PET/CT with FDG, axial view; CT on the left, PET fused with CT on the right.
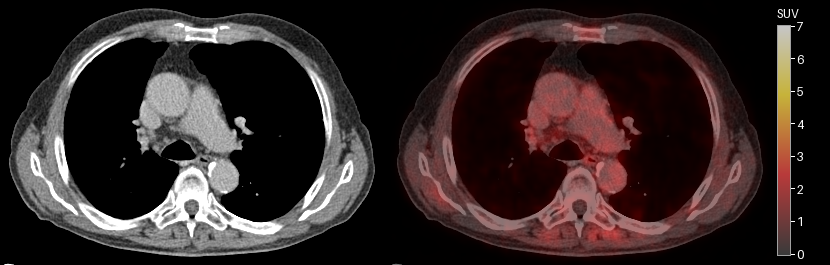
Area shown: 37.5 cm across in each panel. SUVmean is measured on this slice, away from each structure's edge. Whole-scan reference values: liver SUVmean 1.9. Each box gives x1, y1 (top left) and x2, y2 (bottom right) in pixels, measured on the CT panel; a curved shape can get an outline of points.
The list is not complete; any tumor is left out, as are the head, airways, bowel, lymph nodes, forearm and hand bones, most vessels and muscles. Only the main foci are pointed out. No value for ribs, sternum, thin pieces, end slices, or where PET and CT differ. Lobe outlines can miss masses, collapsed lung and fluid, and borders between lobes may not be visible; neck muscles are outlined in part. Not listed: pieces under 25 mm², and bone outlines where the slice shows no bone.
Thoracic level.
Anatomy and uptake:
- Lower lobe of the left lung: x1=222 y1=165 x2=314 y2=221; mean SUV 0.5, well below the liver
- Lower lobe of the right lung: x1=142 y1=196 x2=164 y2=213
- Upper lobe of the left lung: x1=190 y1=42 x2=323 y2=176; mean SUV 0.3, well below the liver
- Upper lobe of the right lung: x1=64 y1=40 x2=177 y2=218; mean SUV 0.4, well below the liver
- Aorta: x1=148 y1=73 x2=189 y2=115 and x1=208 y1=159 x2=238 y2=193; mean SUV 1.3, below the liver
- Pulmonary artery: x1=179 y1=85 x2=233 y2=152; mean SUV 1.4, below the liver
- Left paraspinal muscles: x1=196 y1=225 x2=230 y2=243; mean SUV 1.8
- Right paraspinal muscles: x1=150 y1=223 x2=186 y2=243; mean SUV 1.2
- Left scapula: outline 348,162 352,164 352,174 349,180 336,188 323,207 300,219 304,211 315,209 324,201 338,183
- Right scapula: outline 32,154 37,157 44,177 51,182 56,194 71,205 77,211 76,213 57,200 45,180 33,172 30,160
- Sternum: x1=184 y1=26 x2=218 y2=41
- Vertebrae (parts of two levels): x1=179 y1=168 x2=206 y2=182 and outline 178,180 181,191 201,190 206,183 207,209 226,225 224,229 216,229 209,222 196,218 199,202 195,198 183,202 186,218 170,222 161,229 158,227 156,223 176,207 178,193 174,188 and x1=187 y1=223 x2=195 y2=235; mean SUV 1.2
- Right ribs: outline 108,40 116,41 97,53 68,84 77,63 94,48 and x1=56 y1=137 x2=67 y2=182 and outline 170,192 174,196 174,205 170,209 165,211 156,221 151,220 149,217 140,219 134,219 133,222 135,223 135,226 127,227 126,229 105,229 104,227 99,226 98,224 96,224 82,210 81,207 81,205 86,205 87,207 93,208 94,210 97,211 100,211 105,216 112,217 113,219 132,220 133,219 137,219 138,217 144,216 145,214 150,213 153,211 167,198
- Left ribs: outline 310,71 320,80 326,96 330,117 329,139 325,133 321,100 and x1=302 y1=177 x2=323 y2=207 and outline 210,195 220,206 242,219 277,223 280,227 270,233 258,233 227,224 209,207